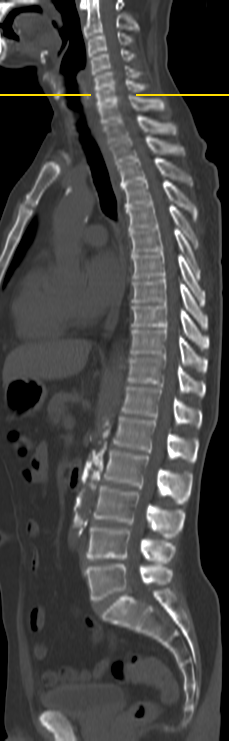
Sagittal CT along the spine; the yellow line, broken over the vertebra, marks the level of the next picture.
Level: C6.
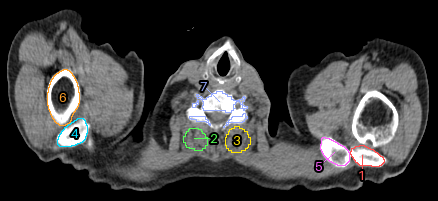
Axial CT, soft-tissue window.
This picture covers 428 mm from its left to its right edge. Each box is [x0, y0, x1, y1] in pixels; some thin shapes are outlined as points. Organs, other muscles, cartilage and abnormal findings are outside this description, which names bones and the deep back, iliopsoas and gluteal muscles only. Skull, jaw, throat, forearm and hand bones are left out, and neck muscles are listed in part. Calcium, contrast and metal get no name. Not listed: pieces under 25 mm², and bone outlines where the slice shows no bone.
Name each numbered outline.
1: left scapula
2: right deep back muscles (part)
3: left deep back muscles (part)
4: right scapula
5: left clavicle
6: right humerus
7: C6 vertebra
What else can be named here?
Part of C7: [188, 106, 204, 116] and [231, 109, 244, 116]
Left humerus: [352, 91, 398, 147]